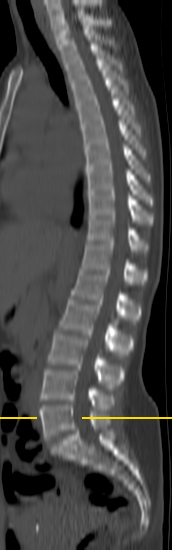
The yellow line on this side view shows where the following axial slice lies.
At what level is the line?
The line runs through the body of L5.
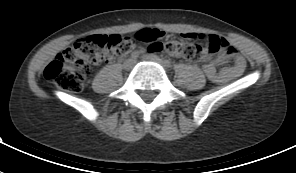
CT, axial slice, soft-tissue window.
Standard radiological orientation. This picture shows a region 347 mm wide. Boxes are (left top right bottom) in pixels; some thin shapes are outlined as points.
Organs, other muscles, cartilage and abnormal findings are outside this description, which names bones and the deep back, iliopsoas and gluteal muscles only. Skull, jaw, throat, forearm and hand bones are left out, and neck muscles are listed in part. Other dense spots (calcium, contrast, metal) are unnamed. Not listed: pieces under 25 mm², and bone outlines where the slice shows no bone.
Structures:
- L5 vertebra: (110 62 183 120)
- Left ilium: outline 254,73 258,76 253,83 223,96 211,106 199,124 195,121 194,111 203,97
- Right ilium: outline 57,92 89,103 97,113 96,117 92,120 88,119 75,107 61,100
- Left deep back muscles: (153 110 192 139)
- Right deep back muscles: (97 104 144 139)
- Left psoas: (173 64 203 88)
- Right psoas: (92 63 123 92)